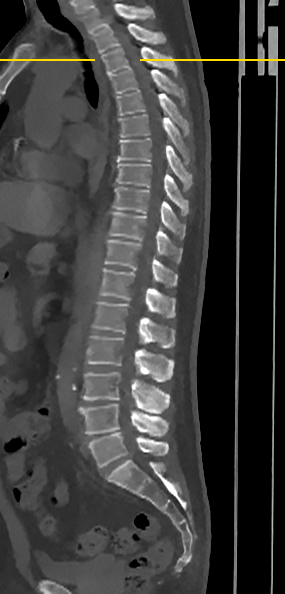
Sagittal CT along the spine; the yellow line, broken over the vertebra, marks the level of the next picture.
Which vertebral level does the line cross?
The slice is at T3.
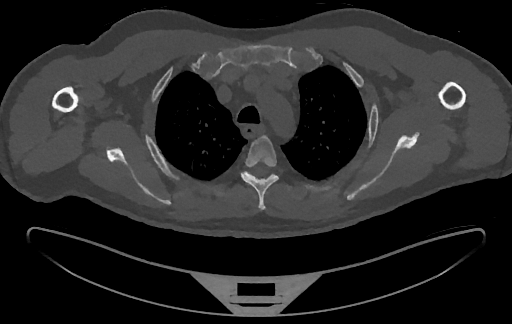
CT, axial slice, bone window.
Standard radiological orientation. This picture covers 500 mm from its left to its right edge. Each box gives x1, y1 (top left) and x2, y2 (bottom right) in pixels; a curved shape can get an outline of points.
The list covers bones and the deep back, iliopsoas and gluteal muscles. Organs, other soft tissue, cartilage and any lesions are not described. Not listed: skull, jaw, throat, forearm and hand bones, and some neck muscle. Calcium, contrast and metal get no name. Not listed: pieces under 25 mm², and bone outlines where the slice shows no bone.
T3 vertebra: x1=246 y1=135 x2=276 y2=166 and outline 251,175 258,180 268,176 277,176 277,180 263,192 262,209 258,206 260,196 257,190 243,180 244,176. The part of T4 is at x1=241 y1=172 x2=250 y2=177. Left 1st rib: x1=311 y1=50 x2=322 y2=66. Left 2nd rib at x1=343 y1=63 x2=364 y2=86. Left 3rd rib at x1=369 y1=106 x2=377 y2=146. Left 4th rib: x1=297 y1=183 x2=325 y2=191. The right 1st rib is at x1=191 y1=56 x2=207 y2=78. Right 2nd rib: x1=152 y1=67 x2=171 y2=102. Right 3rd rib: outline 146,135 159,150 171,174 179,179 167,175 155,162 154,156 147,146. Sternum at x1=221 y1=44 x2=289 y2=67. Left humerus at x1=439 y1=82 x2=466 y2=110. The right humerus is at x1=52 y1=86 x2=77 y2=111. The left scapula is at outline 414,134 418,136 412,148 399,151 390,161 389,167 372,185 354,199 348,199 351,192 374,180 384,170 402,137 412,137. Right scapula at outline 107,149 119,149 135,179 156,197 168,200 168,205 149,196 136,183 123,163 110,162. Left deep back muscles: x1=268 y1=184 x2=299 y2=211. Right deep back muscles at x1=221 y1=186 x2=256 y2=211.